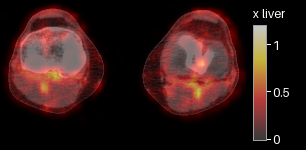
PET/CT with FDG, axial view; PET fused with CT.
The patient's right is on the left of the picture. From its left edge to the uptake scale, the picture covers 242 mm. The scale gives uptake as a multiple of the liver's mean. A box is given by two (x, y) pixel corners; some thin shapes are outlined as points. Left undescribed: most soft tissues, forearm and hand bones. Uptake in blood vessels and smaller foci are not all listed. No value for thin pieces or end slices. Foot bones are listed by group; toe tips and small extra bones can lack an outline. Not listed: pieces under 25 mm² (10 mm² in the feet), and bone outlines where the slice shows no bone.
At or near the knees.
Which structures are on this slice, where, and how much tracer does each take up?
Anatomy and uptake:
- Left femur: (168, 45)-(181, 63)
- Left tibia: (177, 34)-(221, 74); about 0.3 x liver
- Right tibia: (20, 27)-(85, 76); about 0.1 x liver